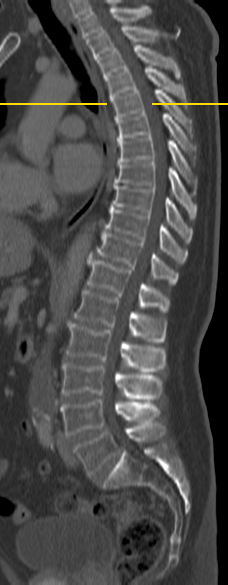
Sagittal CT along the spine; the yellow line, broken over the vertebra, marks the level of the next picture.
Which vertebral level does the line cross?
The slice is at T5.
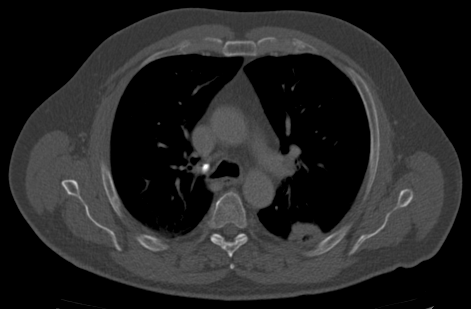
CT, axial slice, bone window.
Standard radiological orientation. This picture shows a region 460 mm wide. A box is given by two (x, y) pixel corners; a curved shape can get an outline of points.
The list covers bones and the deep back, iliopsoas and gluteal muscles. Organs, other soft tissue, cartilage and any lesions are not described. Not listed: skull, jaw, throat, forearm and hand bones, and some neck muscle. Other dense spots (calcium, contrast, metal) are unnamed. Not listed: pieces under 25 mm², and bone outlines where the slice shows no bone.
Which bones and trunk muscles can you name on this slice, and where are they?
| Structure | Location |
|---|---|
| T5 vertebra | (212, 192)-(245, 227) and (211, 235)-(247, 256) |
| left 4th rib | outline (349, 71) (358, 75) (365, 84) (378, 124) (378, 160) (375, 176) (364, 199) (371, 176) (371, 129) (362, 95) |
| left 5th rib | outline (343, 228) (347, 228) (347, 230) (341, 239) (328, 250) (310, 256) (305, 253) (315, 251) (320, 241) |
| right 3rd rib | (140, 51)-(165, 67) |
| right 4th rib | outline (102, 164) (110, 175) (111, 183) (119, 200) (118, 207) (121, 216) (112, 207) (106, 193) |
| right 5th rib | (139, 235)-(167, 250) |
| sternum | (223, 40)-(257, 55) |
| left scapula | outline (403, 189) (412, 191) (413, 197) (410, 202) (394, 210) (379, 231) (352, 251) (362, 235) (372, 233) (382, 225) (386, 213) (396, 205) (399, 193) |
| right scapula | outline (66, 179) (76, 181) (79, 194) (89, 214) (96, 222) (113, 230) (119, 248) (115, 247) (109, 234) (88, 217) (81, 201) (67, 193) (61, 183) |
| left deep back muscles | (236, 246)-(278, 271) |
| right deep back muscles | (183, 246)-(225, 271) |